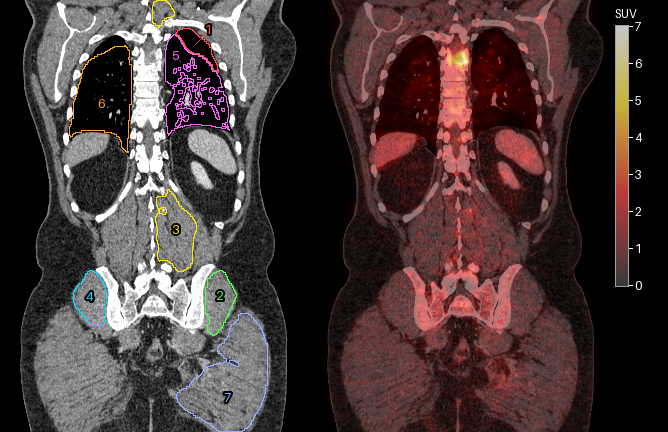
FDG PET/CT, coronal view; left: CT; right: fused PET/CT.
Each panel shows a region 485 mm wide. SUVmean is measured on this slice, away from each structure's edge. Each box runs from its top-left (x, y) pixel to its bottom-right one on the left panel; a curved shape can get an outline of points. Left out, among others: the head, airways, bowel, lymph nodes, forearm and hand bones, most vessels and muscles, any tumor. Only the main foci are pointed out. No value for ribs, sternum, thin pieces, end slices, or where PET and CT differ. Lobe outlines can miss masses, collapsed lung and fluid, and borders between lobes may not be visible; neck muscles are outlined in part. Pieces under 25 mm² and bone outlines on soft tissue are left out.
The plane lies in the back part of the trunk.
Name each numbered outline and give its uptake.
1: left upper lobe, SUVmean 0.8
2: left gluteus medius, SUVmean 0.7
3: left deep back muscles, SUVmean 1.0
4: right gluteus medius, SUVmean 0.8
5: left lower lobe, SUVmean 0.7
6: right lower lobe, SUVmean 0.9
7: left gluteus maximus, SUVmean 0.7
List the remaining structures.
Left kidney: (191, 161) to (212, 188)
Liver: (66, 133) to (108, 165); SUVmean 2.0
Right upper lobe: outline (115, 36) (116, 38) (121, 38) (124, 44) (114, 45) (89, 59) (93, 53) (96, 53) (95, 51) (101, 44) (106, 43)
Spleen: (188, 129) to (236, 173); SUVmean 1.9
Right deep back muscles: (102, 195) to (148, 280) and (124, 3) to (145, 30); SUVmean 0.8
Right gluteus maximus: (40, 307) to (125, 431); SUVmean 0.7
Left ilium: (185, 264) to (215, 327); SUVmean 1.8
Right ilium: (96, 266) to (123, 329); SUVmean 1.9
Sacrum: (140, 279) to (191, 325) and (121, 283) to (148, 325); SUVmean 2.0
Left scapula: outline (243, 0) (236, 21) (242, 53) (241, 70) (245, 79) (245, 94) (242, 100) (240, 94) (243, 92) (244, 82) (240, 76) (241, 56) (237, 35) (229, 23) (223, 20) (212, 20) (209, 16) (229, 16) (235, 6); SUVmean 1.6
Right scapula: outline (59, 2) (64, 6) (63, 11) (65, 21) (71, 28) (77, 29) (79, 31) (83, 30) (90, 26) (93, 18) (95, 19) (93, 22) (94, 23) (87, 30) (84, 30) (82, 32) (76, 32) (74, 30) (65, 43) (60, 69) (56, 78) (56, 87) (59, 92) (59, 97) (56, 100) (54, 86) (55, 75) (59, 65) (63, 43) (70, 34) (70, 29) (60, 17) (57, 7) (57, 3)
Vertebrae (parts of 17 levels): (141, 0) to (147, 4) and (146, 13) to (150, 19) and (164, 18) to (172, 27) and (143, 24) to (159, 33) and (130, 32) to (145, 42) and (152, 34) to (161, 42) and (138, 50) to (158, 64) and (136, 65) to (158, 80) and (135, 82) to (158, 96) and (135, 99) to (160, 113) and (136, 116) to (158, 128) and (136, 131) to (142, 142) and (154, 131) to (158, 141) and (135, 144) to (147, 171) and (149, 146) to (161, 172) and (135, 173) to (140, 179) and (159, 173) to (163, 179) and (141, 176) to (158, 193) and (135, 188) to (140, 194) and (159, 188) to (163, 194) and (148, 197) to (152, 209) and (150, 219) to (152, 230) and (150, 236) to (154, 248) and (150, 254) to (154, 267) and (141, 263) to (144, 267) and (161, 264) to (168, 269) and (138, 264) to (140, 270) and (168, 266) to (170, 271) and (139, 270) to (166, 282); SUVmean 2.4 away from the focus
Right ribs: (116, 31) to (129, 39) and (88, 35) to (101, 43) and (132, 46) to (137, 57) and (79, 53) to (87, 62) and (133, 59) to (136, 70) and (73, 71) to (79, 79) and (71, 86) to (76, 96) and (67, 107) to (72, 118) and (131, 111) to (134, 121) and (130, 128) to (135, 138) and (63, 133) to (68, 145) and (130, 149) to (134, 158) and (64, 164) to (68, 175) and (119, 182) to (129, 200) and (71, 203) to (77, 210) and (95, 204) to (115, 220)
Left ribs: (173, 19) to (206, 30) and (163, 34) to (168, 40) and (212, 43) to (220, 53) and (159, 50) to (161, 56) and (219, 62) to (225, 70) and (224, 80) to (230, 89) and (228, 95) to (233, 104) and (159, 109) to (163, 120) and (229, 114) to (233, 126) and (160, 129) to (164, 138) and (236, 142) to (239, 153) and (162, 151) to (167, 158) and (238, 171) to (243, 182) and (169, 179) to (176, 191) and (235, 199) to (239, 210) and (215, 223) to (223, 227)
There is a focus of increased uptake at the edge of the spine (peak above SUV 7, the top of the scale), at (141, 50) to (161, 66). At the edge of a vertebra, degenerative change or muscle can take up FDG; infection, inflammation or a tumor can look the same.